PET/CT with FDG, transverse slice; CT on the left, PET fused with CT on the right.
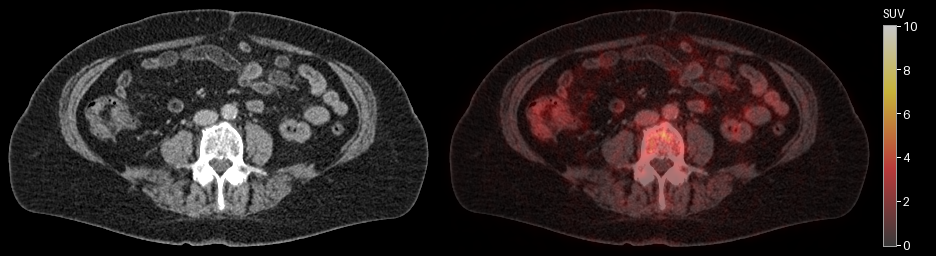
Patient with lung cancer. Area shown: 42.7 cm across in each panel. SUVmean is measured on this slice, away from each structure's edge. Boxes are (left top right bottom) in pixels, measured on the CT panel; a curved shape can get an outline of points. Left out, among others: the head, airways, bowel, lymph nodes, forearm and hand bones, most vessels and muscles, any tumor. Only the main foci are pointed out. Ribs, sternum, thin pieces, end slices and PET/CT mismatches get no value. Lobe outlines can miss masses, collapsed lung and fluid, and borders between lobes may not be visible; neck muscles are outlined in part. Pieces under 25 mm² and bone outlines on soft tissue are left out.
Abdomen.
Structures:
- Aorta: (221 104 237 118)
- Inferior vena cava: (193 110 217 124); SUVmean about 2.1
- Left deep back muscles: (227 178 287 215); SUVmean about 0.9
- Right deep back muscles: (147 178 215 215); SUVmean about 0.9
- Left psoas: (245 124 270 163); SUVmean about 1.0
- Right psoas: (164 130 192 164); SUVmean about 1.0
- Vertebrae (parts of two levels): outline 221,124 234,128 240,136 241,160 266,174 251,170 241,181 234,174 225,175 219,198 218,179 214,174 205,174 199,181 193,178 190,167 178,165 194,164 201,155 204,131 and (204 175 212 183) and (227 175 237 183); SUVmean about 3.1